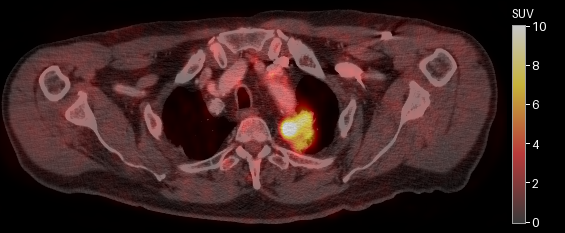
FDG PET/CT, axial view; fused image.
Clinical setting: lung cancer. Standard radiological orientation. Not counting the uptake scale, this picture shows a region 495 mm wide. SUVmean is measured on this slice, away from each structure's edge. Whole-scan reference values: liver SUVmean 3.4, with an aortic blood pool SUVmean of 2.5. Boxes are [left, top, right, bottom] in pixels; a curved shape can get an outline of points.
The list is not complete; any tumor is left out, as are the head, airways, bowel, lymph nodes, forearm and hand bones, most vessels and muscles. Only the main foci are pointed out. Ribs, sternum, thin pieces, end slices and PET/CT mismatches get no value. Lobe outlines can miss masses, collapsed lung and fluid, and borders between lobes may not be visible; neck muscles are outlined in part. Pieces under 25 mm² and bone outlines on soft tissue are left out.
Lower neck and top of the chest.
On this slice:
- Left upper lobe: [297, 76, 337, 154]; SUVmean about 0.5, well below the liver
- Right upper lobe: [163, 87, 234, 159]; SUVmean about 0.7, well below the liver
- Aorta: [271, 83, 294, 111]
- Left deep back muscles: [261, 164, 293, 188]; SUVmean about 0.9
- Right deep back muscles: [215, 164, 250, 189]; SUVmean about 1.0
- Left clavicle: [267, 36, 283, 59]
- Right clavicle: [209, 42, 226, 66]
- Left humerus: [417, 48, 456, 87]; SUVmean about 0.8
- Right humerus: [39, 65, 70, 101]; SUVmean about 0.9
- Left scapula: outline 411,81 428,92 428,105 419,117 408,120 401,126 394,141 382,154 363,169 355,170 345,180 345,176 351,169 368,164 393,138 399,126 401,111 408,96; SUVmean about 1.3
- Right scapula: outline 79,92 86,94 102,139 112,149 118,149 128,163 146,165 155,174 162,173 161,179 142,168 126,166 92,129 65,117; SUVmean about 1.4
- Sternum: [217, 28, 274, 51]
- Vertebrae (parts of two levels): [237, 118, 270, 142] and [237, 146, 250, 157] and [258, 146, 270, 155] and [269, 153, 287, 168] and [220, 156, 237, 169] and [248, 160, 260, 188]; SUVmean about 2.2
- Right ribs: [175, 50, 203, 82] and [144, 106, 160, 137] and outline 229,148 219,165 214,168 199,171 186,171 180,168 184,164 208,160
- Left ribs: [291, 40, 323, 77] and [340, 100, 354, 135] and [280, 148, 331, 168]
Focal uptake in the chest, left of the midline, next to the left upper lobe, at [280, 109, 314, 151]: peak over SUV 10, where the scale ends.